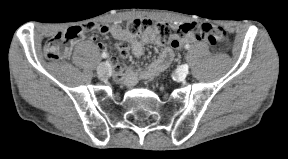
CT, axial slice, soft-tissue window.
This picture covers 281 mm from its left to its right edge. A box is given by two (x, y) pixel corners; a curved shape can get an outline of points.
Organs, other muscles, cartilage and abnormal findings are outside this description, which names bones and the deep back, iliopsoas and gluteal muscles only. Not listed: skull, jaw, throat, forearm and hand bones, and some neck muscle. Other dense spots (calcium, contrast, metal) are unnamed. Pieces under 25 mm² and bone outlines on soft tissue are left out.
Pelvis.
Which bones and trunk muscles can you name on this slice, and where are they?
Labeled structures:
- Left iliac bone: outline (251, 25) (255, 25) (256, 34) (247, 64) (211, 96) (193, 134) (175, 144) (172, 130) (188, 106) (192, 85) (216, 81) (234, 66)
- Right iliac bone: outline (26, 22) (33, 24) (34, 52) (42, 66) (69, 87) (88, 85) (91, 103) (107, 124) (107, 143) (97, 144) (92, 140) (68, 93) (28, 60) (17, 35) (18, 28)
- Sacrum: (89, 85)-(190, 140)
- Left paraspinal muscles: (146, 133)-(168, 148)
- Right paraspinal muscles: (112, 130)-(136, 146)
- Left gluteus maximus: outline (248, 109) (250, 112) (244, 120) (195, 140) (199, 130) (208, 122)
- Right gluteus maximus: (46, 116)-(85, 138)
- Left gluteus medius: outline (265, 44) (273, 50) (275, 69) (261, 97) (203, 120) (209, 104) (226, 87) (256, 69)
- Right gluteus medius: outline (14, 55) (73, 105) (78, 115) (76, 120) (46, 111) (23, 95) (12, 72) (11, 58)
- Left gluteus minimus: outline (259, 35) (262, 38) (262, 49) (258, 64) (244, 77) (228, 84) (251, 60) (252, 45)
- Left iliopsoas muscle: (186, 28)-(245, 80)
- Right iliopsoas muscle: (38, 42)-(99, 84)